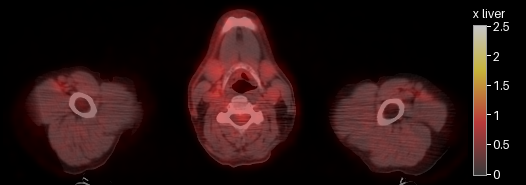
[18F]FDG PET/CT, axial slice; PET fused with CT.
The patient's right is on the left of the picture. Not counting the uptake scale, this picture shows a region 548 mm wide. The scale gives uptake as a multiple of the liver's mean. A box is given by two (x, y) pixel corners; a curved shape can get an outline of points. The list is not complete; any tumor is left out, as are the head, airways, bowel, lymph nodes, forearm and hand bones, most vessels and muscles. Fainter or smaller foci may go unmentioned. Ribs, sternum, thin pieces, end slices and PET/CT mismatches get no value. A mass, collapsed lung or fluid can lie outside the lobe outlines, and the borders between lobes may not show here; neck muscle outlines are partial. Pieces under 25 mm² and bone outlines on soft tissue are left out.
Level of the middle cervical spine.
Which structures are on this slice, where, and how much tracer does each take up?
[{"structure": "left humerus", "location": "(377, 99)-(404, 125)", "uptake": "about 0.3 x liver"}, {"structure": "right humerus", "location": "(69, 92)-(96, 117)", "uptake": "about 0.4 x liver"}, {"structure": "cervical vertebrae (parts of two levels)", "location": "(232, 96)-(246, 101) and (217, 103)-(262, 133)"}]